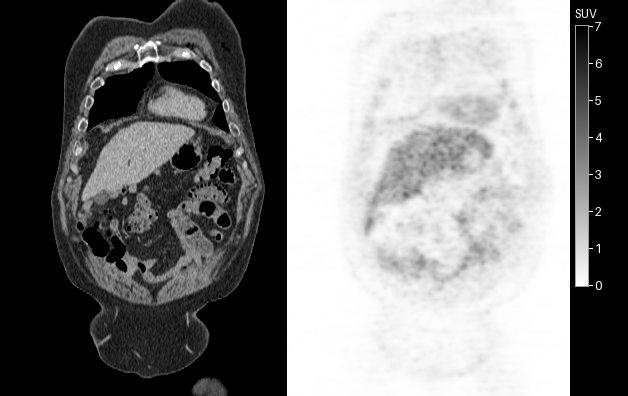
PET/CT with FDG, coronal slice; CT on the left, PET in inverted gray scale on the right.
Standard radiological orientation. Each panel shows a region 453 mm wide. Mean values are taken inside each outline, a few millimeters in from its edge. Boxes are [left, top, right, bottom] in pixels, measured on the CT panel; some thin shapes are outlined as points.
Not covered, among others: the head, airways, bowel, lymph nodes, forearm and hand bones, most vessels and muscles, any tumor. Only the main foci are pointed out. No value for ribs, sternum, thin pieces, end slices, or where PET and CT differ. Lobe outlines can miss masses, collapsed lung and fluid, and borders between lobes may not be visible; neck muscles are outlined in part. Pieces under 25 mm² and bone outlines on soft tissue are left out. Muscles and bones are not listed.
The plane lies in the front part of the trunk.
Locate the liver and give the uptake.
At [81, 122, 194, 200]; SUVmean 2.5.
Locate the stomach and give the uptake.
At [170, 139, 201, 170] and [152, 167, 159, 175]; SUVmean 1.8, below the liver.
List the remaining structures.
Right middle lobe: [88, 83, 144, 128]; SUVmean 0.4, well below the liver
Gallbladder: [93, 190, 109, 204]
Right upper lobe: [106, 62, 153, 82]
Right ventricle: [151, 86, 205, 121]; SUVmean 1.6, below the liver
Left upper lobe: outline 173,62 195,62 199,68 207,73 210,85 219,98 227,130 216,125 213,121 214,114 220,104 219,100 209,97 192,85 167,80 160,74 159,64 172,64; SUVmean 0.4, well below the liver